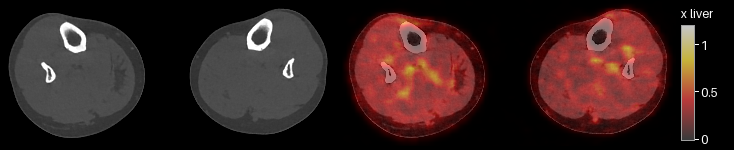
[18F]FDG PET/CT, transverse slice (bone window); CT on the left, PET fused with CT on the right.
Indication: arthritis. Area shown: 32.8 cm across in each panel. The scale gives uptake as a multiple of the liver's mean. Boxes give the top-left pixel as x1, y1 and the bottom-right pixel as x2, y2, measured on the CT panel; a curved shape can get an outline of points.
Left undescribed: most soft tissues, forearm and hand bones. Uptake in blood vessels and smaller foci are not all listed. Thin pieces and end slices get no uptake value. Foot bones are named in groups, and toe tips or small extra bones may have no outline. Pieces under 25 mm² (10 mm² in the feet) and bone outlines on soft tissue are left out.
Lower legs.
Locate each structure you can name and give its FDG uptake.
| Structure | Location | Uptake |
|---|---|---|
| left fibula | x1=283 y1=58 x2=294 y2=78 | - |
| right fibula | x1=40 y1=61 x2=55 y2=83 | - |
| left tibia | x1=246 y1=16 x2=273 y2=50 | mean uptake 0.1 times the liver's |
| right tibia | x1=59 y1=21 x2=87 y2=54 | mean uptake 0.1 times the liver's |